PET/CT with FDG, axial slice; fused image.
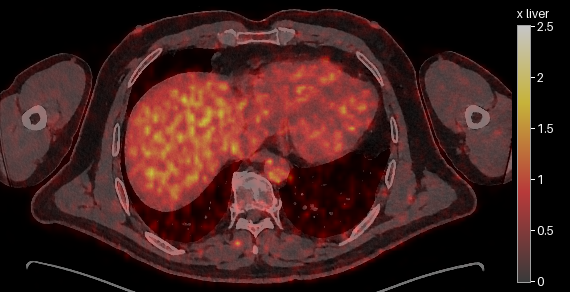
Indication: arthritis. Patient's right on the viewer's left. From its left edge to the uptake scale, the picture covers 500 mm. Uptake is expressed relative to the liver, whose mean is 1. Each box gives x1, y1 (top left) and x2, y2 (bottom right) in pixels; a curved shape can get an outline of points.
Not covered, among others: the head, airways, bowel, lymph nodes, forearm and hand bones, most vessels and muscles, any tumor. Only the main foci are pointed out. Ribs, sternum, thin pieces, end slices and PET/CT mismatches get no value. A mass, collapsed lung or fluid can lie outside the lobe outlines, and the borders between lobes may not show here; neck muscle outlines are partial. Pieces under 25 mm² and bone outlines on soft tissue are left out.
Level of the lung bases and upper abdomen.
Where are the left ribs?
At x1=357 y1=53 x2=382 y2=86 and x1=391 y1=118 x2=397 y2=143 and x1=385 y1=161 x2=394 y2=189 and x1=272 y1=202 x2=280 y2=224 and outline 377,205 379,205 379,209 373,221 353,240 340,244 351,237 352,231 365,220 366,216.
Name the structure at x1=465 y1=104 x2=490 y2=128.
Left humerus, mean uptake 0.2 times the liver's.
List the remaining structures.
Right ribs: x1=127 y1=48 x2=160 y2=87 and x1=112 y1=124 x2=119 y2=155 and x1=115 y1=178 x2=130 y2=215 and x1=231 y1=207 x2=236 y2=222 and outline 146,233 150,233 185,252 182,254 169,254 149,241
Liver: x1=124 y1=70 x2=244 y2=212; here 1.0 times the whole liver's mean
Left lower lobe: x1=279 y1=153 x2=389 y2=238; mean uptake 0.2 times the liver's
Right lower lobe: outline 121,163 126,183 135,198 147,209 163,215 191,206 221,172 232,164 238,163 238,166 229,178 225,212 212,229 197,240 173,241 156,234 138,214 130,200; mean uptake 0.3 times the liver's
Sternum: x1=237 y1=29 x2=278 y2=43
Inferior vena cava: x1=227 y1=132 x2=260 y2=159; mean uptake 0.9 times the liver's
Right ventricle: x1=255 y1=61 x2=351 y2=118; mean uptake 0.8 times the liver's
Aorta: x1=264 y1=156 x2=289 y2=182; mean uptake 0.9 times the liver's
Left deep back muscles: x1=260 y1=231 x2=305 y2=258; mean uptake 0.3 times the liver's
Right humerus: x1=21 y1=106 x2=46 y2=131; mean uptake 0.2 times the liver's
Myocardium: outline 352,79 367,82 376,91 377,109 373,120 359,140 339,157 322,163 304,160 295,152 286,135 289,114 321,88; mean uptake 0.6 times the liver's
Right middle lobe: outline 187,49 211,50 206,57 208,68 176,69 174,73 150,83 129,108 130,90 146,66 161,55 168,55 174,63 176,55; mean uptake 0.1 times the liver's
Vertebrae (parts of three levels): x1=232 y1=173 x2=274 y2=211 and x1=238 y1=216 x2=246 y2=221 and x1=236 y1=221 x2=272 y2=238 and x1=253 y1=247 x2=258 y2=254
Left ventricle: x1=294 y1=88 x2=370 y2=150; mean uptake 0.8 times the liver's
Right deep back muscles: x1=208 y1=231 x2=250 y2=260; mean uptake 0.4 times the liver's
Right atrium: x1=244 y1=98 x2=277 y2=132; mean uptake 0.8 times the liver's